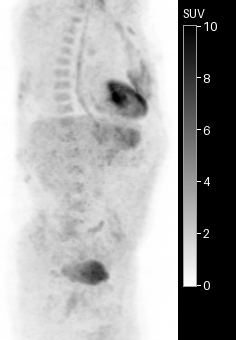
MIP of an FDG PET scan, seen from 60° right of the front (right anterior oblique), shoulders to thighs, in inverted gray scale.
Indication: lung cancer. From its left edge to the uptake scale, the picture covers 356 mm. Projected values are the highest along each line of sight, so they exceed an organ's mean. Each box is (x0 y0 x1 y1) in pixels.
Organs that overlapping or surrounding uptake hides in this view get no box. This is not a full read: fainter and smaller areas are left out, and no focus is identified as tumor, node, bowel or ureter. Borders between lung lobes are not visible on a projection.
Heart, (74 71 150 121), peak over SUV 10, where the scale ends. The stomach is at (87 117 142 174), peak SUV 6.2 in this picture. Right kidney (32 147 73 198): peak SUV 3.5 in this picture. The urinary bladder is at (63 258 111 292), peak SUV 8.0 in this picture.
An area of increased uptake lies in the chest, near the midline, covering (125 59 152 101); peak SUV 6.3 in this picture. A focus of increased uptake lies in the lower neck, left of the midline, at (94 0 106 12); peak SUV 4.8 in this picture. A focus of increased uptake lies in the lower neck, right of the midline, at (76 0 85 9); peak SUV 3.9 in this picture. Focal uptake in the chest, near the midline, at (75 54 82 81): peak SUV 3.9 in this picture.